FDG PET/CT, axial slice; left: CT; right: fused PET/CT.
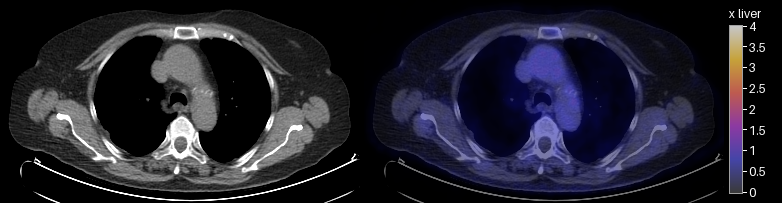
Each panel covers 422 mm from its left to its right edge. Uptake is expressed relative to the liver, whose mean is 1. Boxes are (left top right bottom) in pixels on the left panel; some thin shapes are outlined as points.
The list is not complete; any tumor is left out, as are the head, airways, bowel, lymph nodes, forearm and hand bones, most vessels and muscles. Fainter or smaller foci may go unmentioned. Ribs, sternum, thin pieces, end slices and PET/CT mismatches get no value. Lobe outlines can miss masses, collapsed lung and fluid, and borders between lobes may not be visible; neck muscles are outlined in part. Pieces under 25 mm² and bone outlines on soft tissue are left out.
The slice passes through the chest.
Left lower lobe at (200 135 238 161). Left upper lobe (200 40 269 154): mean uptake 0.2 times the liver's. The right upper lobe is at (95 36 176 154), mean uptake 0.2 times the liver's. Aorta, (165 45 216 130), mean uptake 0.8 times the liver's. Left deep back muscles (182 158 206 174): mean uptake 0.4 times the liver's. The right deep back muscles are at (149 157 174 172), mean uptake 0.4 times the liver's. Left scapula at outline 293,125 300,125 301,128 299,130 293,129 288,134 284,144 263,158 258,163 257,168 242,170 243,167 250,166 280,145 285,140 290,127. The right scapula is at outline 59,113 66,114 69,116 71,120 73,130 75,133 89,146 105,157 110,157 111,156 114,157 115,158 115,161 113,161 109,158 97,158 96,159 93,158 95,155 95,153 74,134 72,129 72,126 67,119 60,119 57,117 57,115. The sternum is at (173 27 198 39). Vertebrae (parts of two levels) at (170 117 193 135) and outline 182,134 191,136 192,148 204,157 205,162 201,163 190,155 181,158 172,154 154,157 158,151 170,144 172,135 179,135 174,139 173,146 178,153 182,153 187,147 187,139 and (174 166 178 173). The right ribs are at (98 55 110 71) and (91 103 96 120) and (163 133 169 144) and (104 140 122 158). Left ribs: (264 69 273 88) and (265 116 273 131) and (193 134 199 147) and (232 149 255 167).